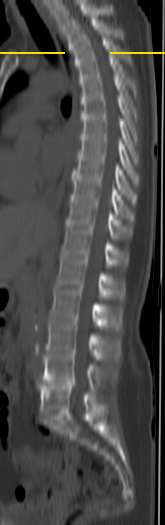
The yellow line on this side view shows where the following axial slice lies.
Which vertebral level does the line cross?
The line crosses the T3 vertebral body.
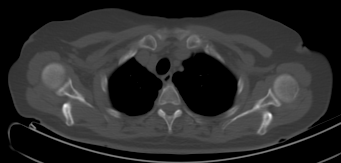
Axial CT, bone window.
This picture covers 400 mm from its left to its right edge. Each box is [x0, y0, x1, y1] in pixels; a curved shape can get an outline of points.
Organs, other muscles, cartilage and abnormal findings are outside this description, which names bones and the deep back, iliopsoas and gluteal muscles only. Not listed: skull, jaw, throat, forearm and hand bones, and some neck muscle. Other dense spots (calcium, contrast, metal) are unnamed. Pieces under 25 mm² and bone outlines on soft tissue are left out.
T3 vertebra at [158, 84, 179, 104] and [159, 114, 180, 132]. Part of T4: [158, 109, 164, 114] and [174, 110, 180, 114]. Left 1st rib at [206, 47, 222, 62]. Left 2nd rib: [237, 79, 242, 93]. The left 3rd rib is at [226, 106, 237, 116]. Left 4th rib at [183, 108, 199, 121]. Right 1st rib at [119, 51, 135, 64]. Right 2nd rib at [101, 76, 106, 91]. Right 3rd rib at [108, 109, 119, 117]. The sternum is at [177, 30, 189, 39] and [154, 30, 164, 39]. Left clavicle at [186, 34, 203, 47]. The right clavicle is at [134, 34, 156, 49]. The left humerus is at [271, 74, 299, 103]. Right humerus: [41, 62, 68, 92]. Left scapula: outline 270,88 281,104 268,108 273,119 266,131 259,133 261,114 258,111 238,116 252,109 255,101 263,97. The right scapula is at outline 68,78 73,87 83,94 87,103 75,101 72,104 71,124 66,123 61,111 67,99 56,93. The left deep back muscles are at [174, 117, 194, 132]. Right deep back muscles at [142, 116, 165, 132].